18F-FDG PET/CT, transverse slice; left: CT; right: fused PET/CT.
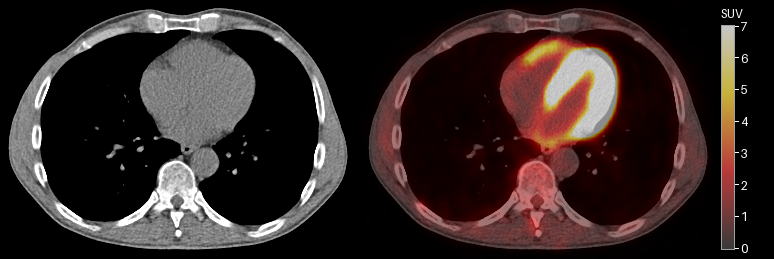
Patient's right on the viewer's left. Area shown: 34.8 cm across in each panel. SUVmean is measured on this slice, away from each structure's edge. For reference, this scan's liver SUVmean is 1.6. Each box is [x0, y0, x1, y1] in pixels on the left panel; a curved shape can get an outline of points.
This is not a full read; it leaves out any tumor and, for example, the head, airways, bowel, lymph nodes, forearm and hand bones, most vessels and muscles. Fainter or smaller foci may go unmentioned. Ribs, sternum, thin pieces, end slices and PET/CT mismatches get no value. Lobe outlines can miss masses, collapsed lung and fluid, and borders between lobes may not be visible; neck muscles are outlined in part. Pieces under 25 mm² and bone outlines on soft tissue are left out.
Chest.
Outlined structures:
- Left lower lobe: [200, 104, 316, 223]; SUVmean 0.4, well below the liver
- Right lower lobe: [42, 98, 171, 220]; SUVmean 0.4, well below the liver
- Right middle lobe: [46, 30, 187, 114]; SUVmean 0.3, well below the liver
- Left upper lobe: outline 229,30 258,32 293,55 310,81 315,103 283,106 255,119 261,102 261,70 246,47 215,37; SUVmean 0.3, well below the liver
- Myocardium: outline 229,54 247,57 258,70 259,83 248,116 239,125 223,131 220,127 238,114 248,100 251,91 249,70 241,62 231,62 194,100 193,105 191,94 212,66; above SUV 7, the top of the scale
- Left atrium: [166, 109, 219, 143]; SUVmean 2.5, above the liver
- Right atrium: [139, 64, 188, 123]; SUVmean 1.4, similar to the liver
- Left ventricle: [194, 63, 250, 126]; above SUV 7, the top of the scale
- Right ventricle: [166, 40, 228, 96]; SUVmean 4.5, well above the liver
- Aorta: [191, 147, 219, 177]; SUVmean 1.0, below the liver
- Left deep back muscles: [182, 215, 230, 240]; SUVmean 0.9
- Right deep back muscles: [128, 215, 171, 239]; SUVmean 0.9
- Sternum: [164, 18, 201, 30]
- Vertebrae (parts of two levels): [154, 161, 198, 210] and [171, 212, 182, 225]; SUVmean 1.8
- Right ribs: [35, 78, 48, 108] and [32, 126, 41, 148] and [35, 164, 47, 186] and outline 154,192 157,194 157,201 141,217 131,222 120,223 123,218 128,217 142,207 and [57, 204, 99, 230]
- Left ribs: [314, 81, 324, 122] and [314, 144, 324, 168] and [300, 181, 313, 205] and outline 198,192 220,217 228,221 228,225 217,222 206,213 195,200 and [248, 220, 282, 236]